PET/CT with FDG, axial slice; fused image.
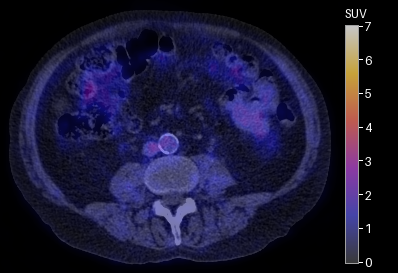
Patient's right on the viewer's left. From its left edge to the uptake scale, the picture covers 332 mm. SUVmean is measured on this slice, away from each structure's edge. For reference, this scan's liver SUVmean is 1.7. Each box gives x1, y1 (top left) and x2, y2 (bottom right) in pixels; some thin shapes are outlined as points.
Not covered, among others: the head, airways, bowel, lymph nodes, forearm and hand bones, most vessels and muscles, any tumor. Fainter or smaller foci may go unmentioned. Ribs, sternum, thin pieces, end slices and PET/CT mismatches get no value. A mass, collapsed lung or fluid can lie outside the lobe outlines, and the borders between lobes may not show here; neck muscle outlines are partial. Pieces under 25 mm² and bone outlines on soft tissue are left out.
Abdomen.
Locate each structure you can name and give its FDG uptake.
| Structure | Location | Uptake |
|---|---|---|
| aorta | x1=158 y1=134 x2=177 y2=152 | SUVmean 1.7, similar to the liver |
| inferior vena cava | x1=142 y1=142 x2=157 y2=155 | - |
| left deep back muscles | x1=185 y1=205 x2=244 y2=245 | SUVmean 0.7 |
| right deep back muscles | x1=106 y1=216 x2=168 y2=247 | SUVmean 0.7 |
| left psoas | x1=198 y1=156 x2=230 y2=192 | SUVmean 1.1 |
| right psoas | x1=112 y1=163 x2=142 y2=201 | SUVmean 1.0 |
| vertebrae (parts of two levels) | x1=186 y1=197 x2=196 y2=212 and outline 185,203 190,205 193,212 183,215 177,225 181,237 177,244 171,223 165,216 155,213 155,208 161,205 170,211 172,217 176,217 178,208 | - |